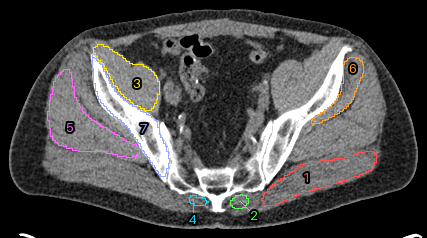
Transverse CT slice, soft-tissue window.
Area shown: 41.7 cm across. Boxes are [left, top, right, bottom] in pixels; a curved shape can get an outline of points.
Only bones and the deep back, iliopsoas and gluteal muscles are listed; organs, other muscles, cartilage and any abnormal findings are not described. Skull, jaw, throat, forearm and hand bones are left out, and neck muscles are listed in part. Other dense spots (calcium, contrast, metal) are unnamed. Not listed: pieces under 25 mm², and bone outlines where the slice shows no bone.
The slice passes through the pelvis.
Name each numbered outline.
1: left gluteus maximus
2: left deep back muscles
3: right iliopsoas
4: right deep back muscles
5: right gluteus medius
6: left gluteus minimus
7: right ilium
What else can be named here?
Left ilium: outline 344,46 350,50 342,58 342,76 336,99 300,127 288,156 267,182 263,158 272,124 281,115 302,106 320,88
Sacrum: outline 267,126 271,126 271,131 260,163 265,180 260,190 235,191 223,198 220,203 222,211 214,211 208,197 193,191 178,193 170,188 167,175 172,160 161,127 165,127 171,138 169,143 176,154 177,174 184,183 197,188 200,180 195,169 236,169 233,183 248,181 247,161 257,154 261,135
Right gluteus maximus: [46, 146, 176, 208]
Left gluteus medius: [297, 69, 380, 156]
Right gluteus minimus: outline 78,58 82,58 88,67 89,82 97,99 125,127 125,133 93,116 84,105 73,73 73,63
Left iliopsoas: [269, 41, 339, 110]